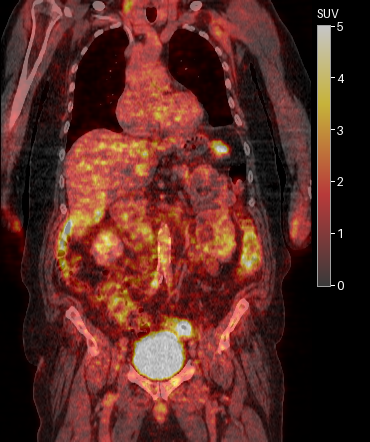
[18F]FDG PET/CT, coronal reformat; PET fused with CT.
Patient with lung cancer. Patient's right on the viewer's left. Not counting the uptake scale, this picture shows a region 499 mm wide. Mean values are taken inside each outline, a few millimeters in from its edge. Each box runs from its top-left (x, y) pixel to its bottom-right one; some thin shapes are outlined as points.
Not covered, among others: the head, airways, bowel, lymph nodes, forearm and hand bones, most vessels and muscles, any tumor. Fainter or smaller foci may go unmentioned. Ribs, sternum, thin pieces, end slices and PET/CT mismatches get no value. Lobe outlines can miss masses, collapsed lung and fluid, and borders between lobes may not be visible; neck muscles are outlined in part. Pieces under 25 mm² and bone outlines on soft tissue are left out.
The plane lies in the middle of the trunk.
Outlined structures:
Urinary bladder: (133, 339) to (181, 379); peak over SUV 5, where the scale ends
Right kidney: (90, 232) to (121, 265); SUVmean about 2.4
Liver: (63, 129) to (182, 235); SUVmean about 2.1
Right lower lobe: outline (89, 122) (112, 122) (117, 124) (121, 130) (115, 132) (103, 126) (92, 128) (77, 136) (66, 149) (69, 131) (78, 129)
Right middle lobe: (68, 84) to (123, 132); SUVmean about 0.3
Left upper lobe: (169, 30) to (231, 124); SUVmean about 0.3
Right upper lobe: (76, 28) to (128, 87); SUVmean about 0.3
Pancreas: (133, 197) to (145, 214) and (172, 165) to (187, 179); SUVmean about 1.2
Stomach: (176, 135) to (209, 160); SUVmean about 0.8; within 1 cm of its outline or inside it: peak SUV 4.4 in this picture
Left thyroid lobe: (156, 0) to (166, 23); SUVmean about 1.8
Right thyroid lobe: (135, 2) to (146, 23); SUVmean about 1.4
Myocardium: outline (171, 92) (191, 92) (199, 99) (203, 107) (201, 123) (194, 132) (187, 136) (180, 136) (179, 138) (166, 136) (161, 132) (155, 121) (155, 114) (157, 114) (163, 123) (173, 131) (184, 131) (194, 123) (197, 115) (194, 103) (187, 96) (165, 98); SUVmean about 1.4
Right atrium: (115, 88) to (154, 136); SUVmean about 1.6
Left ventricle: (155, 97) to (196, 130); SUVmean about 2.0
Aorta: (126, 43) to (160, 106) and (157, 223) to (170, 269); SUVmean about 1.9
Left common iliac artery: (164, 268) to (171, 284)
Left external iliac artery: (188, 339) to (195, 345)
Right common iliac artery: (149, 268) to (163, 293); SUVmean about 2.7
Right iliac artery: (120, 337) to (126, 345)
Left external iliac or femoral vein: (188, 345) to (195, 357)
Right external iliac or femoral vein: (120, 345) to (126, 359)
Portal and splenic vein: (171, 174) to (175, 181)
Pulmonary artery: (150, 66) to (168, 87); SUVmean about 1.9
Left gluteus minimus: (237, 315) to (245, 329) and (235, 339) to (238, 344)
Left iliopsoas: (199, 305) to (234, 387); SUVmean about 1.2
Right iliopsoas: (85, 320) to (116, 392); SUVmean about 1.4
Left pubic bone: outline (188, 360) (189, 364) (194, 367) (192, 374) (172, 389) (166, 398) (162, 398) (160, 382) (165, 382) (172, 376) (177, 375); SUVmean about 2.4
Left ilium: outline (242, 298) (246, 300) (248, 306) (229, 331) (227, 347) (220, 349) (219, 353) (220, 337) (235, 316) (235, 307); SUVmean about 2.0
Right hip bone: outline (71, 305) (75, 307) (85, 329) (95, 341) (96, 355) (88, 353) (85, 335) (65, 316); SUVmean about 1.6
Right pubic bone: outline (130, 365) (138, 375) (150, 382) (156, 382) (158, 396) (154, 400) (147, 390) (134, 381) (130, 381) (127, 377); SUVmean about 2.1
Left clavicle: (191, 2) to (200, 10)
Right clavicle: (93, 2) to (103, 10)
Left humerus: (308, 187) to (309, 194)
Right humerus: outline (35, 0) (53, 0) (55, 5) (59, 7) (61, 14) (51, 24) (42, 57) (34, 71) (20, 111) (9, 128) (13, 99) (15, 98) (32, 33) (31, 11); SUVmean about 0.8
Right scapula: (64, 7) to (70, 16)
Right ribs: (110, 22) to (120, 27) and (94, 30) to (101, 36) and (80, 47) to (86, 53) and (71, 64) to (76, 72) and (69, 82) to (74, 91) and (68, 101) to (72, 111) and (63, 122) to (68, 132) and (59, 150) to (64, 160) and (59, 174) to (62, 186) and (60, 204) to (65, 213)
Left ribs: (183, 24) to (194, 31) and (200, 32) to (207, 38) and (214, 47) to (220, 55) and (222, 62) to (227, 70) and (225, 79) to (229, 89) and (228, 97) to (234, 108) and (235, 114) to (240, 124) and (244, 142) to (248, 154) and (249, 170) to (251, 181) and (249, 199) to (253, 205)
Increased uptake in or close to the urinary bladder lies at (133, 331) to (183, 379); peak over SUV 5, where the scale ends. On PET there is increased uptake at (104, 236) to (107, 241), in or next to the right kidney (peak SUV 4.4 in this picture).
Focal uptake in the lower chest or upper abdomen, left of the midline, at (215, 142) to (226, 151): peak over SUV 5, where the scale ends. There is a focus of increased uptake in the lower neck, right of the midline (peak SUV 3.8 in this picture), at (125, 2) to (130, 8).
There is increased uptake outside the named organs at (241, 255) to (256, 267), (61, 262) to (64, 267) and (250, 234) to (252, 237) (highest among them: peak over SUV 5, where the scale ends). Uptake is also increased at (174, 318) to (190, 336), (59, 219) to (72, 250) and (94, 210) to (100, 220) (highest among them: peak over SUV 5, where the scale ends).